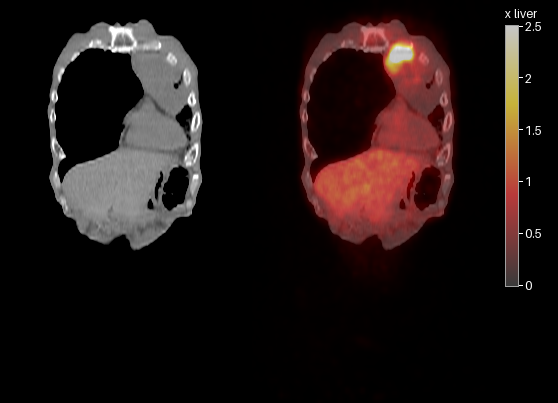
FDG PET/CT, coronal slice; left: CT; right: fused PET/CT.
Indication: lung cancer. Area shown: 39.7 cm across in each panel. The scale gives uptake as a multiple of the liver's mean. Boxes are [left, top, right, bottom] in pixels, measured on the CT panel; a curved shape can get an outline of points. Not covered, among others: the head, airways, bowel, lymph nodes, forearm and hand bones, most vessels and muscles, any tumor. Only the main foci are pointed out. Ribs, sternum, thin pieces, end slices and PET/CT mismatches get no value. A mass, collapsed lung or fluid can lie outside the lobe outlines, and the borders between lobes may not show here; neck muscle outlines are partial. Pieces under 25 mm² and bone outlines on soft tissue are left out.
The plane lies in the front part of the trunk.
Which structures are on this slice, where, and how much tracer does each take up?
Gallbladder at [84, 222, 95, 236]. The liver is at [63, 150, 172, 221], mean uptake on this slice 1.0 times the whole liver's mean. Right lower lobe: [59, 159, 73, 180]. The right middle lobe is at [56, 103, 132, 161], mean uptake 0.1 times the liver's. The right upper lobe is at [56, 50, 142, 115], mean uptake 0.1 times the liver's. The stomach is at [146, 200, 153, 211] and [162, 169, 168, 177]. The myocardium is at [161, 119, 186, 146]. The left ventricle is at [169, 128, 182, 143]. The right ventricle is at [126, 100, 175, 149], mean uptake 0.7 times the liver's. Sternum: [110, 28, 135, 52]. Right ribs: [72, 53, 78, 58] and [59, 69, 63, 80] and [52, 94, 56, 102] and [51, 112, 55, 121] and [52, 141, 60, 152]. The left ribs are at [167, 56, 176, 65] and [183, 72, 189, 83] and [188, 94, 195, 105] and [191, 112, 199, 130] and [190, 144, 198, 158].
There is a focus of increased uptake in the chest, left of the midline (peak above 2.5 times the liver's mean, the top of the scale), at [134, 44, 161, 71].